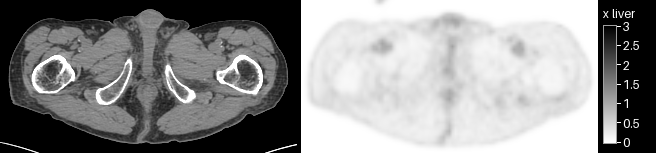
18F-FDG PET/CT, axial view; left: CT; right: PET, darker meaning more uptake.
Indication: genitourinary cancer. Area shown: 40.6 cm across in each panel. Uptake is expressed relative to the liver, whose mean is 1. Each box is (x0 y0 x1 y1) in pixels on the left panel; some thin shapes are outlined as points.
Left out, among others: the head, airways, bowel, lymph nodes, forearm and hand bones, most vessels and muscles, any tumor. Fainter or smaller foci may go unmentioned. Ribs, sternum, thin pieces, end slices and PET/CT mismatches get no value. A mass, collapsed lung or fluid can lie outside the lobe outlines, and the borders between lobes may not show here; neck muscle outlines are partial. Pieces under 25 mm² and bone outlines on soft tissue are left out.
Pelvic level.
Anatomy and uptake:
- Left gluteus maximus: (160 97 251 133); mean uptake 0.3 times the liver's
- Right gluteus maximus: (40 95 132 131); mean uptake 0.3 times the liver's
- Left inferior pubic (ischiopubic) ramus and ischium: (165 63 194 102); mean uptake 0.3 times the liver's
- Right inferior pubic (ischiopubic) ramus and ischium: outline 129,58 132,62 131,71 122,92 111,103 99,103 95,94 120,76; mean uptake 0.4 times the liver's
- Left femur: (217 54 262 94); mean uptake 0.2 times the liver's
- Right femur: (31 54 75 93); mean uptake 0.2 times the liver's